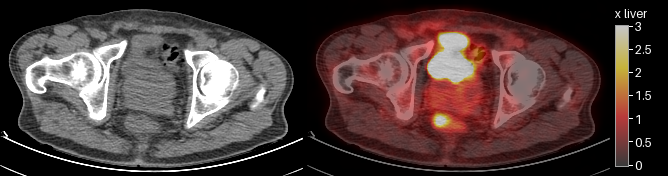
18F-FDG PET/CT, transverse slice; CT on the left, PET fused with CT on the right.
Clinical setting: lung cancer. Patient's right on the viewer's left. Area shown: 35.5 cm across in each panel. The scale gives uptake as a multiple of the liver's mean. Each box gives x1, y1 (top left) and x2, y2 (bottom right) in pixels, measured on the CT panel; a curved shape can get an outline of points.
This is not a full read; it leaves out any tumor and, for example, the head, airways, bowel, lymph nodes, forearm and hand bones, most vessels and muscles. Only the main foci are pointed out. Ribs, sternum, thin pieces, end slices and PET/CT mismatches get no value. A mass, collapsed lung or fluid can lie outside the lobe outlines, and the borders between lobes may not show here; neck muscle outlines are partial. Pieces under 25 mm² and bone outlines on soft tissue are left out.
The slice passes through the pelvis.
Urinary bladder x1=122 y1=59 x2=174 y2=105 and x1=133 y1=36 x2=145 y2=45: peak above 3 times the liver's mean, the top of the scale. Left external iliac or femoral artery: x1=207 y1=38 x2=216 y2=47. Right femoral artery: x1=90 y1=29 x2=98 y2=37. Left external iliac or femoral vein: x1=196 y1=41 x2=207 y2=50. Right femoral vein at x1=98 y1=32 x2=106 y2=40. The left gluteus maximus is at outline 258,109 268,112 269,122 249,136 179,155 163,156 158,153 158,147 163,143 208,132 240,114, mean uptake 0.3 times the liver's. Right gluteus maximus outline 34,98 54,103 86,125 121,140 125,149 121,152 108,151 48,131 39,123 34,113: mean uptake 0.3 times the liver's. Left gluteus minimus: x1=253 y1=65 x2=260 y2=84. Left iliopsoas, x1=218 y1=40 x2=246 y2=56, mean uptake 0.3 times the liver's. The right iliopsoas is at x1=66 y1=32 x2=89 y2=46, mean uptake 0.4 times the liver's. The left hip bone around the acetabulum is at x1=185 y1=51 x2=227 y2=127, mean uptake 0.6 times the liver's. Right acetabulum, superior pubic ramus and ischium outline 121,42 125,42 123,51 108,69 105,114 100,119 91,118 79,93 100,76 101,67 93,51: mean uptake 0.7 times the liver's. Left femur, x1=201 y1=59 x2=238 y2=99 and x1=257 y1=91 x2=262 y2=101, mean uptake 0.2 times the liver's. The right femur is at x1=26 y1=51 x2=101 y2=92, mean uptake 0.4 times the liver's.
On PET there is increased uptake at x1=120 y1=32 x2=167 y2=82, in or next to the urinary bladder (peak above 3 times the liver's mean, the top of the scale).
Further areas of uptake in the abdomen or pelvis: x1=127 y1=114 x2=141 y2=126; peak above 3 times the liver's mean, the top of the scale.